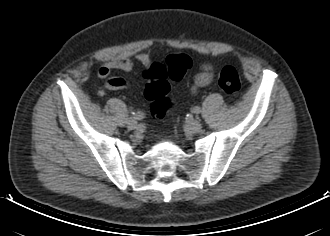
Axial CT, soft-tissue window.
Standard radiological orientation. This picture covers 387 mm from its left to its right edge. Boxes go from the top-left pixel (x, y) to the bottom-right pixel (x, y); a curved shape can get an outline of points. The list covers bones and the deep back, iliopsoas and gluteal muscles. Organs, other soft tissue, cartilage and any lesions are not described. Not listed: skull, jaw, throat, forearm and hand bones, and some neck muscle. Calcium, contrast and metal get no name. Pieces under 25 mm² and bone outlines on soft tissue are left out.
Pelvis.
Left iliac bone at outline (265, 70) (276, 75) (265, 112) (258, 124) (240, 142) (223, 175) (214, 184) (209, 184) (206, 172) (216, 141) (215, 134) (235, 127) (247, 117) (255, 104). Right iliac bone: outline (59, 80) (76, 99) (87, 123) (97, 132) (114, 139) (126, 180) (124, 188) (118, 187) (109, 178) (90, 147) (72, 127) (61, 87) (57, 82). Sacrum at (117, 135) to (213, 201). Left paraspinal muscles at (175, 190) to (197, 200). Right paraspinal muscles: (136, 190) to (161, 202). Left gluteus maximus at outline (281, 150) (286, 152) (286, 160) (274, 177) (227, 197) (211, 198) (211, 194) (220, 185). The right gluteus maximus is at outline (35, 156) (72, 175) (116, 189) (126, 204) (115, 205) (62, 193) (49, 187) (35, 170). The left gluteus medius is at outline (280, 93) (288, 97) (292, 106) (294, 124) (291, 136) (251, 162) (233, 168) (232, 163) (236, 156) (274, 116). Right gluteus medius at (33, 97) to (99, 173). Left gluteus minimus: outline (271, 100) (273, 105) (269, 119) (255, 134) (248, 137) (260, 123). Right gluteus minimus at outline (53, 90) (58, 92) (66, 117) (85, 148) (71, 139) (61, 127) (52, 103). Left iliopsoas muscle: (200, 80) to (260, 130). Right iliopsoas muscle at (74, 89) to (127, 134).